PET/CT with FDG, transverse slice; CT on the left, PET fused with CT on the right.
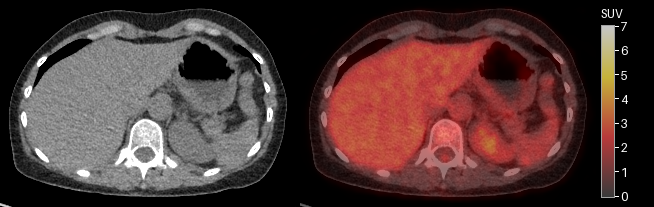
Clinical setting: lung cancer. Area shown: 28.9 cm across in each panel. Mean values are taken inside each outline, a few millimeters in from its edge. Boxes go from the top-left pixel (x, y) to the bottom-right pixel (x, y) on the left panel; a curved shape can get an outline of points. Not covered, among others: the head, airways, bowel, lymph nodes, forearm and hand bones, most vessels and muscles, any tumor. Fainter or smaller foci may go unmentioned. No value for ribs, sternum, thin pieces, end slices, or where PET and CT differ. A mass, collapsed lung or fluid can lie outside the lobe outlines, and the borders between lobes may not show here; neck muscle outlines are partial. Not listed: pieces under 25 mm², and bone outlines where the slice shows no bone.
Lower chest and upper abdomen.
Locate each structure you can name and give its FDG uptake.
Anatomy and uptake:
- Left kidney: (169, 121) to (211, 161); SUVmean about 2.8
- Liver: (28, 38) to (193, 167); SUVmean about 2.7
- Right lower lobe: outline (80, 39) (85, 39) (87, 43) (58, 58) (40, 74) (37, 80) (41, 65) (52, 54)
- Pancreas: (208, 119) to (222, 134)
- Spleen: (209, 119) to (257, 164); SUVmean about 2.0
- Stomach: (174, 39) to (237, 113); SUVmean about 0.9
- Aorta: (148, 96) to (171, 118); SUVmean about 2.0
- Inferior vena cava: (123, 104) to (137, 115)
- Left deep back muscles: (148, 170) to (201, 188); SUVmean about 0.8
- Right deep back muscles: (96, 167) to (139, 186); SUVmean about 1.0
- Vertebra: (125, 119) to (163, 175); SUVmean about 2.4
- Right ribs: (37, 57) to (45, 65) and (25, 87) to (30, 96) and (21, 113) to (25, 125) and (36, 149) to (47, 161) and (117, 153) to (123, 162) and (77, 171) to (88, 175)
- Left ribs: (254, 54) to (262, 62) and (264, 84) to (269, 91) and (267, 109) to (272, 120) and (248, 143) to (259, 155) and (166, 159) to (176, 166) and (205, 169) to (218, 175)